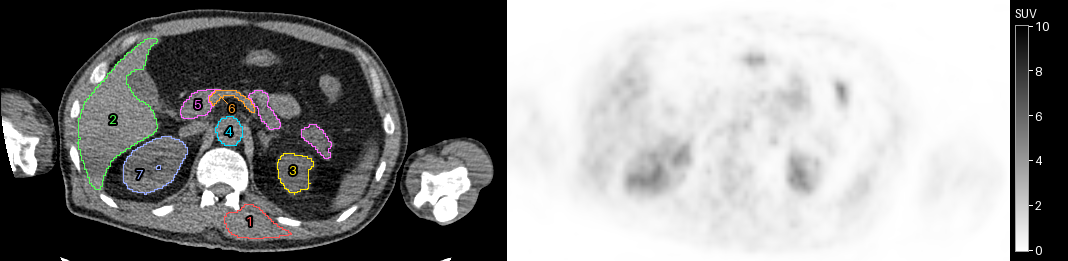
FDG PET/CT, axial slice; CT on the left, PET in inverted gray scale on the right.
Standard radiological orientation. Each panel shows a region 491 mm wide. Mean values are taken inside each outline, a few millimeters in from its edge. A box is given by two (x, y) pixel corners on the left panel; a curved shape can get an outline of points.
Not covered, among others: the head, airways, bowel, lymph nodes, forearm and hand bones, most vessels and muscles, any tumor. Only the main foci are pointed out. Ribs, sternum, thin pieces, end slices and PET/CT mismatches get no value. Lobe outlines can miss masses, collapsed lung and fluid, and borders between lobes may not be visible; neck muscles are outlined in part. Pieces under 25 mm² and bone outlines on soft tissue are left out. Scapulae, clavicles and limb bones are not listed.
Abdomen.
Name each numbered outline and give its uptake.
1: left deep back muscles, SUVmean 0.8
2: liver, SUVmean 1.5
3: left kidney, SUVmean 3.2, well above the liver
4: aorta, SUVmean 1.5, similar to the liver
5: pancreas, SUVmean 1.1, below the liver
6: portal and splenic vein
7: right kidney, SUVmean 3.2, well above the liver
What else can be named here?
Left adrenal gland: (258, 130)-(277, 148)
Gallbladder: (127, 70)-(157, 106); SUVmean 1.1, below the liver
Spleen: (334, 159)-(373, 208); SUVmean 1.4, similar to the liver
Inferior vena cava: (180, 121)-(208, 135); SUVmean 0.8, below the liver
Right deep back muscles: (163, 199)-(214, 229); SUVmean 0.8
Vertebrae (parts of two levels): (198, 149)-(246, 209) and (201, 191)-(212, 206) and (206, 197)-(212, 203) and (226, 200)-(232, 205); SUVmean 1.4
Right ribs: (91, 67)-(102, 81) and (72, 101)-(79, 115) and (71, 146)-(79, 169) and (100, 195)-(116, 206) and (154, 207)-(170, 214)
Left ribs: (385, 115)-(393, 132) and (377, 162)-(385, 180) and (338, 207)-(356, 220) and (278, 218)-(299, 225)
Increased uptake in or close to the left kidney lies at (288, 168)-(297, 185); peak SUV 4.7 in this picture. Increased uptake in or close to the right kidney lies at (123, 165)-(154, 185) and (168, 153)-(174, 161); highest among them: peak SUV 4.9 in this picture.